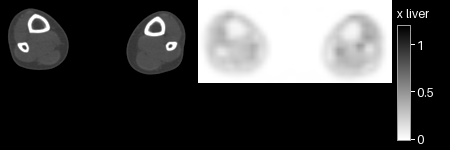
FDG PET/CT, transverse slice (bone window); left: CT; right: PET, darker meaning more uptake.
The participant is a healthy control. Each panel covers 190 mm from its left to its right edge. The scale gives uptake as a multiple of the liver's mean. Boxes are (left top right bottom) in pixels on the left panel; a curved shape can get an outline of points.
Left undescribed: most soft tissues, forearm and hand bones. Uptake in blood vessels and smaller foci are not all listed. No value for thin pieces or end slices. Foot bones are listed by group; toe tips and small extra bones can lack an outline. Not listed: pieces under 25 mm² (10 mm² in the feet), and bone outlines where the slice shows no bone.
Lower legs.
Left fibula: (165 40 177 51). Right fibula at (17 41 29 52). Left tibia (144 16 165 37): about 0.1 x liver. Right tibia, (27 13 49 33), about 0.1 x liver.